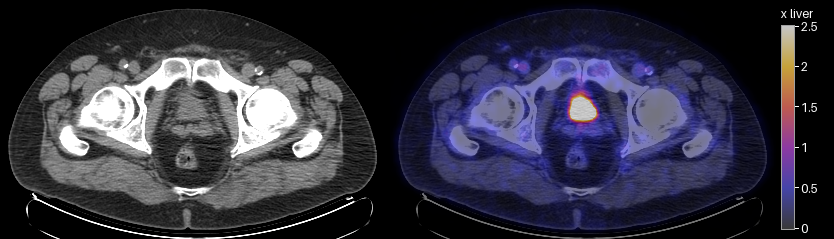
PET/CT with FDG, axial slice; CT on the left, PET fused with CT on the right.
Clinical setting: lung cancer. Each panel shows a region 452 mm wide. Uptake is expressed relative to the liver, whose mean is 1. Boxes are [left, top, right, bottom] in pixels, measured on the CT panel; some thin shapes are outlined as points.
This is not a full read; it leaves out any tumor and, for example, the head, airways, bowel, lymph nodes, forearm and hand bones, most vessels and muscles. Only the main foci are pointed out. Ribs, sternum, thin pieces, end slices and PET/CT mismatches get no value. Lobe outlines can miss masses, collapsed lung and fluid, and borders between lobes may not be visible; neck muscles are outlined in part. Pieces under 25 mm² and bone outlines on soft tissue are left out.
The slice passes through the pelvis.
| Structure | Location | Uptake |
|---|---|---|
| urinary bladder | [175, 84, 205, 117] | peak above 2.5 times the liver's mean, the top of the scale |
| left femoral artery | [254, 66, 263, 74] | - |
| right femoral artery | [119, 60, 127, 69] | - |
| left femoral vein | [241, 64, 254, 77] | - |
| right femoral vein | [128, 61, 139, 73] | - |
| left gluteus maximus | [207, 147, 339, 207] | mean uptake 0.2 times the liver's |
| right gluteus maximus | [44, 151, 167, 203] | mean uptake 0.2 times the liver's |
| right gluteus medius | [48, 116, 60, 141] | - |
| left iliopsoas | [268, 68, 297, 88] | mean uptake 0.2 times the liver's |
| right iliopsoas | [87, 66, 116, 83] | mean uptake 0.3 times the liver's |
| left hip bone | outline 203,59 218,61 223,70 234,79 258,87 257,92 242,105 242,114 245,116 247,112 249,119 259,127 273,129 278,134 275,138 231,155 239,138 238,99 231,92 217,89 205,80 193,79 194,64 | mean uptake 0.4 times the liver's |
| right hip bone | outline 169,58 186,60 190,71 187,76 175,79 165,88 151,89 145,97 143,134 150,152 139,150 109,136 108,132 128,124 139,112 136,99 125,87 141,83 | mean uptake 0.4 times the liver's |
| sacrum | [173, 188, 210, 194] | - |
| left femur | [246, 88, 295, 133] and [293, 130, 321, 156] | mean uptake 0.1 times the liver's |
| right femur | [80, 86, 133, 131] and [60, 126, 87, 154] | mean uptake 0.2 times the liver's |
Increased uptake in or close to the urinary bladder lies at [180, 96, 206, 120]; peak above 2.5 times the liver's mean, the top of the scale.